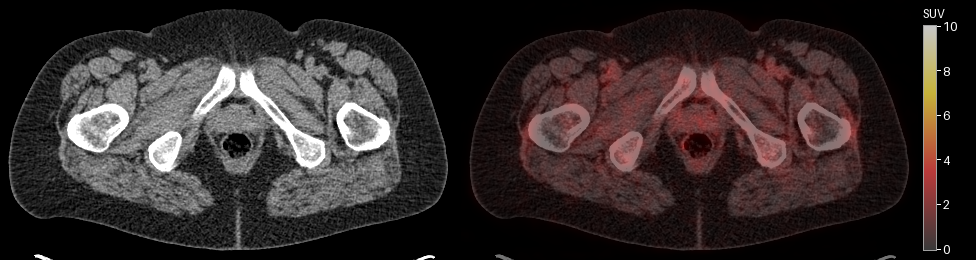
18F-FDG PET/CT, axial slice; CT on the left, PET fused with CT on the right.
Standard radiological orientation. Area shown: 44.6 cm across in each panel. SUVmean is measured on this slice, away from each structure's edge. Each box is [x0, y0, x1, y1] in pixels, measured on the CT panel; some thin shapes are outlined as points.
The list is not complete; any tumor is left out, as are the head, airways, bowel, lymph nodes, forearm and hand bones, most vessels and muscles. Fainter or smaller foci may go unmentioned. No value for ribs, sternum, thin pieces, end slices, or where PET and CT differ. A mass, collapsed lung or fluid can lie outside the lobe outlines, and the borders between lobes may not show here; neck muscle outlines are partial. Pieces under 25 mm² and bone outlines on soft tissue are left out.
Pelvic level.
Left gluteus maximus, [270, 154, 396, 215], SUVmean 0.7. Right gluteus maximus [66, 153, 209, 212]: SUVmean 0.7. The left iliopsoas is at [330, 80, 350, 104], SUVmean 1.1. The right iliopsoas is at [108, 74, 136, 102], SUVmean 0.9. The left ischium and pubic bone are at outline 245,70 252,71 258,89 275,103 296,130 324,143 324,158 318,164 313,167 300,165 287,136 252,96 243,93 240,74, SUVmean 1.5. Right ischium, [148, 131, 181, 170], SUVmean 1.5. The right pubic bone is at outline 222,66 229,66 235,74 233,89 201,118 193,119 194,111 213,87, SUVmean 1.6. The left femur is at [337, 102, 389, 150], SUVmean 0.9. Right femur, [67, 103, 128, 151], SUVmean 0.9.